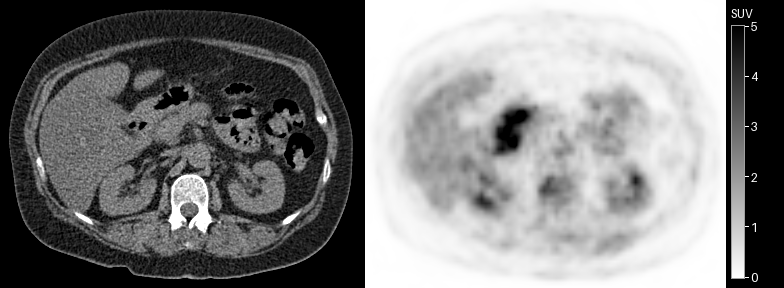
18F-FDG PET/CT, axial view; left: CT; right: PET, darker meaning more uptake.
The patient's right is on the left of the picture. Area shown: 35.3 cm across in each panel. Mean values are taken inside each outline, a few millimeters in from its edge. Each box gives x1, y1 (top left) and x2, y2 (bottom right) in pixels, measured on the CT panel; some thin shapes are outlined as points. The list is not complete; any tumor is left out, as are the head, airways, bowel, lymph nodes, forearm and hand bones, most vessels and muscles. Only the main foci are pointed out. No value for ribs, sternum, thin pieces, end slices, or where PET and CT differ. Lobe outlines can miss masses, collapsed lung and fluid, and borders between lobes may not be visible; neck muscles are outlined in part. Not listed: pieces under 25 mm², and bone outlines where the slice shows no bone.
Abdominal level.
The gallbladder is at x1=101 y1=98 x2=127 y2=125, mean SUV 1.0, below the liver. Left kidney x1=228 y1=161 x2=284 y2=212: mean SUV 2.3, above the liver. Right kidney x1=99 y1=164 x2=155 y2=215: mean SUV 2.4, above the liver. Liver x1=39 y1=62 x2=140 y2=211 and x1=133 y1=70 x2=161 y2=89: mean SUV 1.8. Pancreas, x1=155 y1=102 x2=209 y2=145, mean SUV 1.6, similar to the liver. Stomach with its contents x1=144 y1=82 x2=192 y2=115: mean SUV 1.1; in or next to it: peak above the display maximum of SUV 5. Aorta x1=187 y1=144 x2=211 y2=168: mean SUV 1.9, similar to the liver. The IVC is at x1=162 y1=149 x2=175 y2=155. Portal or splenic vein: x1=196 y1=119 x2=204 y2=125. Left paraspinal muscles x1=198 y1=223 x2=267 y2=255: mean SUV 1.4. Right paraspinal muscles x1=110 y1=224 x2=184 y2=252: mean SUV 0.9. Left psoas muscle: x1=213 y1=189 x2=220 y2=206. Right psoas muscle at x1=161 y1=193 x2=166 y2=208. Vertebra, x1=168 y1=175 x2=212 y2=231, mean SUV 2.6. Right ribs: x1=38 y1=158 x2=43 y2=175 and x1=75 y1=212 x2=90 y2=222. Left ribs at x1=318 y1=116 x2=324 y2=121 and x1=324 y1=159 x2=329 y2=180 and x1=284 y1=212 x2=298 y2=223.
On PET there is increased uptake at x1=269 y1=177 x2=272 y2=183, in or next to the left kidney (SUV up to 4.5 here). On PET there is increased uptake at x1=115 y1=198 x2=122 y2=203, in or next to the right kidney (SUV up to 4.3 here).
There is also increased uptake at x1=132 y1=117 x2=154 y2=151 (peak above the display maximum of SUV 5).